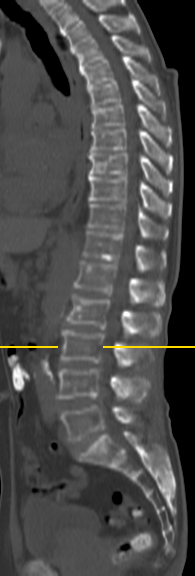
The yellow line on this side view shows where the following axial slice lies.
The line runs through the body of L3.
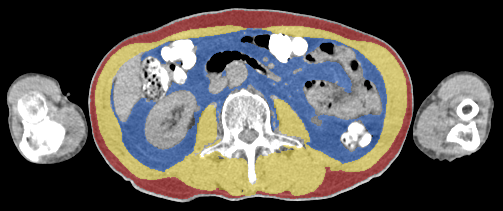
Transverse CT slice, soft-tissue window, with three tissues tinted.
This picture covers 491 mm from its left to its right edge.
Cross-sectional areas at the third lumbar vertebra:
Blue: visceral fat, 111 cm²
Yellow: skeletal muscle, 134 cm²
Red: subcutaneous fat, 66 cm²